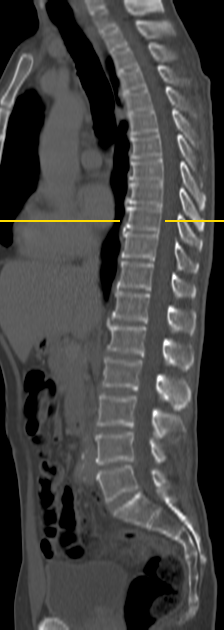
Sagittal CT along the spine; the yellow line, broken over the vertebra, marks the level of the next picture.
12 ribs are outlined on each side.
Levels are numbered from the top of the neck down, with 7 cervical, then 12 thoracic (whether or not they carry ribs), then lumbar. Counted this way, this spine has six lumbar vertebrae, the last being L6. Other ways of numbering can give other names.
The line runs through the body of T10.
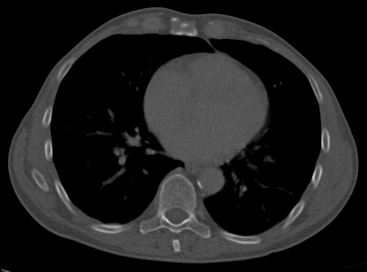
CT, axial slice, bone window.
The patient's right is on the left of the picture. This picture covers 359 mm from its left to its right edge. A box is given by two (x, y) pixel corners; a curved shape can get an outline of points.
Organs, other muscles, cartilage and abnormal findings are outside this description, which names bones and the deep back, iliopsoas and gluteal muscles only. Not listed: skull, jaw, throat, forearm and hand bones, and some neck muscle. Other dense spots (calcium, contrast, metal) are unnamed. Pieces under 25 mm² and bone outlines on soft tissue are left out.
On this slice:
Part of T9: (174, 239)-(179, 250)
T10 vertebra: (140, 174)-(210, 236)
Left 6th rib: (309, 77)-(322, 102)
Left 7th rib: (321, 128)-(328, 151)
Left 8th rib: (312, 165)-(320, 188)
Left 9th rib: (283, 202)-(304, 228)
Left 10th rib: (221, 231)-(259, 242)
Right 6th rib: (57, 60)-(73, 81)
Right 7th rib: (43, 106)-(51, 127)
Right 8th rib: (46, 140)-(51, 159)
Right 9th rib: (55, 180)-(74, 213)
Right 10th rib: (92, 225)-(128, 233)
Sternum: (171, 20)-(196, 35)
Right scapula: (33, 170)-(47, 190)
Left deep back muscles: (181, 233)-(227, 253)
Right deep back muscles: (126, 231)-(170, 252)